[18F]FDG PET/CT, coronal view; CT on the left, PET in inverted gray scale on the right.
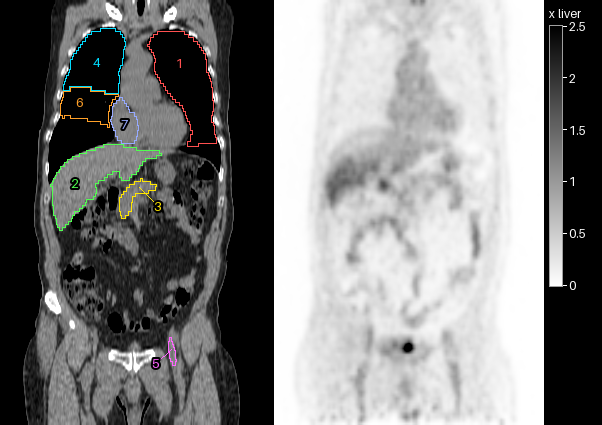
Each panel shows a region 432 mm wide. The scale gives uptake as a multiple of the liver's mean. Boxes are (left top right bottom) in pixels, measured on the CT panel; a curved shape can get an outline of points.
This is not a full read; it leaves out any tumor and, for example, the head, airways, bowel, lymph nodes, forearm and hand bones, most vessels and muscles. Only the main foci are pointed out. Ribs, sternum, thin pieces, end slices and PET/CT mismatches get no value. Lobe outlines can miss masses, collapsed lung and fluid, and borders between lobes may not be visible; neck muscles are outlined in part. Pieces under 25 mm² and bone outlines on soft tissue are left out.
The plane lies in the middle of the trunk.
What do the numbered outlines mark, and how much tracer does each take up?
1: left upper lobe, mean uptake 0.2 times the liver's
2: liver, here 1.0 times the whole liver's mean
3: pancreas, mean uptake 0.8 times the liver's
4: right upper lobe, mean uptake 0.2 times the liver's
5: left external iliac or femoral vein
6: right middle lobe, mean uptake 0.2 times the liver's
7: right atrium, mean uptake 0.8 times the liver's
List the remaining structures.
Urinary bladder: (129 344 139 352)
Gallbladder: (97 191 101 193)
Left lower lobe: (183 144 219 168)
Right lower lobe: (49 116 112 180); mean uptake 0.4 times the liver's
Stomach: (155 156 175 183); mean uptake 0.6 times the liver's
Left thyroid lobe: (140 12 150 27)
Right thyroid lobe: (130 9 139 27)
Myocardium: outline 154,103 174,103 175,106 179,106 185,116 187,133 182,143 176,146 175,149 159,149 158,146 150,146 146,140 143,119 148,119 153,136 156,137 160,144 173,144 174,141 178,141 182,130 181,119 177,111 174,111 173,108 162,108 161,111 155,111; mean uptake 0.7 times the liver's
Left ventricle: (144 106 181 143); mean uptake 0.7 times the liver's
Right ventricle: (135 116 147 146)
Aorta: (121 50 152 111); mean uptake 0.8 times the liver's
Left external iliac or femoral artery: outline 171,328 172,328 172,330 173,331 175,331 175,333 176,334 178,334 178,343 179,344 179,352 180,353 180,358 181,359 181,361 182,362 182,365 179,365 179,350 178,349 178,347 177,346 176,346 176,344 175,343 175,341 174,340 173,340 173,337 172,336 171,336 171,334 170,333 170,331 171,330
Right external iliac or femoral artery: (91 328 96 336)
Right external iliac or femoral vein: (92 334 98 355)
Portal and splenic vein: (133 194 148 202) and (109 172 115 177)
Pulmonary artery: (143 78 159 99); mean uptake 0.8 times the liver's
Left iliopsoas: (181 316 205 365); mean uptake 0.3 times the liver's
Right iliopsoas: (61 309 90 371); mean uptake 0.5 times the liver's
Left pubic bone: (133 350 154 371); mean uptake 0.7 times the liver's
Right pubic bone: (109 350 131 371); mean uptake 0.8 times the liver's
Right ilium: (45 291 60 311) and (70 322 73 327); mean uptake 0.3 times the liver's
Left clavicle: (165 9 175 21)
Right clavicle: (106 3 120 21)
Right ribs: (103 19 114 27) and (83 31 89 36) and (69 47 74 55) and (61 66 67 74) and (58 91 61 99) and (54 112 59 124) and (46 131 51 140) and (45 162 48 174)
Left ribs: (170 25 183 30) and (190 31 196 36) and (204 47 209 55) and (209 66 213 77) and (213 94 216 102) and (213 119 217 124) and (217 137 223 149) and (220 169 222 180) and (219 197 222 205)